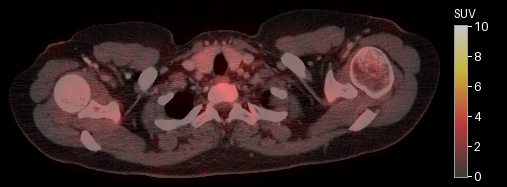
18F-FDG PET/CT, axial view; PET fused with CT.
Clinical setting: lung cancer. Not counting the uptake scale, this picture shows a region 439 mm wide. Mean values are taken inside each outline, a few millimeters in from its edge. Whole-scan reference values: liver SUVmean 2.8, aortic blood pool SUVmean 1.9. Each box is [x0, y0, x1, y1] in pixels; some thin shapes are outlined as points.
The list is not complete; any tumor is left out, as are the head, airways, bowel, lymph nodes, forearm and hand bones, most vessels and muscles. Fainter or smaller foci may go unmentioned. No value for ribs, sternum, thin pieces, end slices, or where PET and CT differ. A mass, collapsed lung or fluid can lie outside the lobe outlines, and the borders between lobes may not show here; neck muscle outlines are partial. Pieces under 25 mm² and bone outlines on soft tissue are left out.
Level of the thoracic inlet.
Anatomy and uptake:
Right upper lobe: [166, 93, 191, 118]
Left thyroid lobe: [217, 47, 241, 69]; SUVmean 1.9, below the liver
Right thyroid lobe: [193, 47, 216, 72]; SUVmean 2.2, below the liver
Left deep back muscles: [230, 121, 257, 145]; SUVmean 0.8
Right deep back muscles: [192, 122, 220, 145]; SUVmean 0.8
Left clavicle: [279, 52, 305, 76]
Right clavicle: [139, 66, 158, 89]
Left humerus: [350, 47, 393, 97]; SUVmean 1.6
Right humerus: [54, 74, 91, 113]; SUVmean 1.5
Left scapula: [325, 72, 359, 102] and [350, 110, 374, 130]; SUVmean 1.4
Right scapula: [75, 98, 119, 120] and [81, 130, 99, 150]; SUVmean 1.5
Vertebrae (parts of two levels): [207, 84, 237, 101] and [192, 104, 218, 126] and [229, 104, 255, 123]; SUVmean 2.6
Right ribs: [158, 93, 172, 103] and [184, 102, 204, 121] and [155, 119, 178, 129]
Left ribs: [272, 89, 286, 97] and [246, 103, 286, 120]